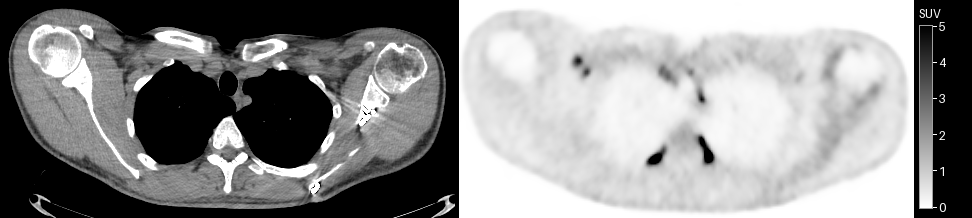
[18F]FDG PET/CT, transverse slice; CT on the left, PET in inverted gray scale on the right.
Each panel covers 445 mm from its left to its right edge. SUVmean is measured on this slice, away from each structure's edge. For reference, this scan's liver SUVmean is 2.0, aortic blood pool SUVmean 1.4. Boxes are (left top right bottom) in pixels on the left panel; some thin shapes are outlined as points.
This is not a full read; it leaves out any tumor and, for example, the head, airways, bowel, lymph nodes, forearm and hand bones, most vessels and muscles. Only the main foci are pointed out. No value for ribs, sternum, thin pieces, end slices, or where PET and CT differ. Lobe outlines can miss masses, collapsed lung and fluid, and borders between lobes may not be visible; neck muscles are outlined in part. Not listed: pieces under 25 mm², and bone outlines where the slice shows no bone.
Chest.
Structures:
- Left upper lobe: (233 70 331 167); SUVmean about 0.2, well below the liver
- Right upper lobe: (134 62 235 162); SUVmean about 0.3, well below the liver
- Left deep back muscles: (234 167 265 190); SUVmean about 0.8
- Right deep back muscles: (190 164 223 189); SUVmean about 0.8
- Left clavicle: (243 39 286 60); SUVmean about 0.8
- Right clavicle: (155 31 207 52); SUVmean about 0.4
- Left humerus: (374 43 426 92); SUVmean about 0.3
- Right humerus: (29 25 81 76); SUVmean about 0.2
- Left scapula: (356 76 388 126) and (310 165 340 192) and (366 43 373 48); SUVmean about 1.1
- Right scapula: outline 81,58 92,77 91,98 95,117 123,160 138,171 136,177 101,134 83,97 74,87 63,83 63,78 and (80 26 92 38); SUVmean about 0.7
- Vertebrae (parts of two levels): (213 119 242 148) and (236 153 246 159) and outline 210,156 228,163 246,157 233,168 229,191 224,189 226,178 223,170 209,160 and (251 165 261 172); SUVmean about 1.4
- Right ribs: (164 60 172 66) and (134 77 150 92) and (127 120 134 137) and (139 154 157 169)
- Left ribs: (277 63 287 70) and (310 76 325 91) and (333 106 340 118) and (321 134 332 152) and (253 159 312 176)
There is a focus of increased uptake in the chest, left of the midline, next to the left upper lobe and the spine (peak over SUV 5, where the scale ends), at (240 136 255 164). A focus of increased uptake lies in the chest, right of the midline, next to the right upper lobe and the right deep back muscles, at (188 147 206 165); peak over SUV 5, where the scale ends. There is a focus of increased uptake in the chest, near the midline, next to the left upper lobe (peak over SUV 5, where the scale ends), at (239 92 245 102). Focal uptake in the chest, right of the midline, at (115 56 123 65): peak SUV 4.5 in this picture. A focus of increased uptake lies in the chest, right of the midline, next to the right upper lobe, at (201 67 211 78); peak SUV 3.0 in this picture.